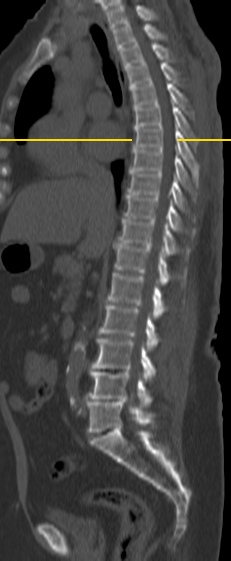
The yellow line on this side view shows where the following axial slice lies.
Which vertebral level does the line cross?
The line runs through the body of T7.
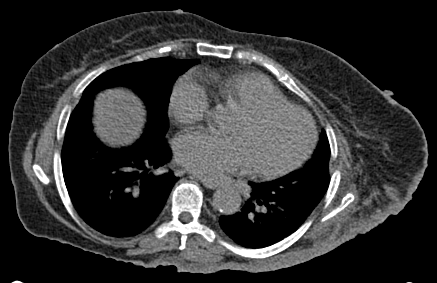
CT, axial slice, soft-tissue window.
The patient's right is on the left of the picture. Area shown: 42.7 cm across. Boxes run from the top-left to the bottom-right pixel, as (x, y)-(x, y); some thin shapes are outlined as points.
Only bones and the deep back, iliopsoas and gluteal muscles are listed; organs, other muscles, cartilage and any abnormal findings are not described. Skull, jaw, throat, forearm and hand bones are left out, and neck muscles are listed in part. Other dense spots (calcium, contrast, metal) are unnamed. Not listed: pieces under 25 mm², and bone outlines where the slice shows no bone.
Part of T6: (180, 234)-(186, 249). The T7 vertebra is at (156, 184)-(213, 241). Left 4th rib: (283, 77)-(309, 101). Left 5th rib at (327, 128)-(336, 156). Left 6th rib: (325, 171)-(339, 207). The left 7th rib is at outline (307, 224) (309, 226) (289, 246) (266, 256) (242, 255) (218, 240) (247, 250) (259, 250) (278, 244). Right 5th rib: (74, 70)-(101, 93). Right 6th rib: (57, 108)-(69, 139). The right 7th rib is at outline (56, 154) (61, 164) (62, 181) (72, 205) (72, 213) (79, 224) (66, 209) (57, 187) (54, 172). Sternum at (196, 43)-(233, 57). The left scapula is at (323, 194)-(353, 219). The right scapula is at (34, 165)-(48, 183). Left deep back muscles: (188, 236)-(219, 258). The right deep back muscles are at (147, 233)-(178, 249).